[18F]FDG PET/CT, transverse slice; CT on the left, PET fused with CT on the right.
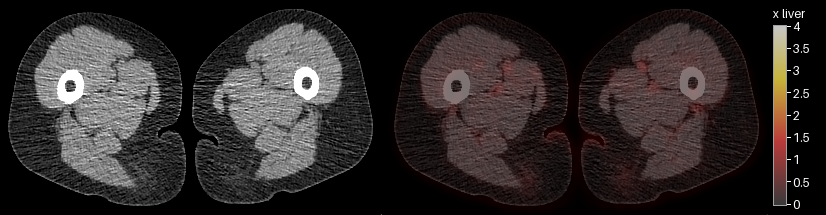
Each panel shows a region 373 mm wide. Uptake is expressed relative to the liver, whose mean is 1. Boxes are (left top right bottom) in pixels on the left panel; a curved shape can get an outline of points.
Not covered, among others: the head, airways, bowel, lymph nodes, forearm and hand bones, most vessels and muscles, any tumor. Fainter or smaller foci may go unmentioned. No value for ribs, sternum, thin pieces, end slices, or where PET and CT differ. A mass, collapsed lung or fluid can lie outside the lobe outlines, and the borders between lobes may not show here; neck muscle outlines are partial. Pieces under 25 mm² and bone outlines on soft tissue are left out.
Upper thighs.
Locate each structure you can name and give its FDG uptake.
Outlined structures:
- Left gluteus maximus: (265 114 316 174); mean uptake 0.2 times the liver's
- Right gluteus maximus: (58 122 127 183); mean uptake 0.2 times the liver's
- Left femur: (293 66 318 99); mean uptake 0.2 times the liver's
- Right femur: (57 69 83 103); mean uptake 0.1 times the liver's